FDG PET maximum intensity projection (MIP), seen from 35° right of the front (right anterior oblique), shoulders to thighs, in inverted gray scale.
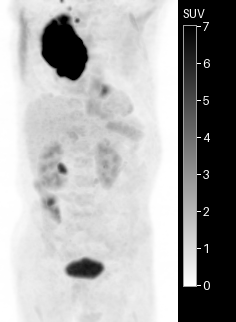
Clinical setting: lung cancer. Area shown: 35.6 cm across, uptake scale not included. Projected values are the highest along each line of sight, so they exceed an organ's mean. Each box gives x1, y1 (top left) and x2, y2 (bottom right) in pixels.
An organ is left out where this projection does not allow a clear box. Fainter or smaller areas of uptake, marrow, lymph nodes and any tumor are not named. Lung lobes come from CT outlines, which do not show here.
| Structure | Location | Uptake |
|---|---|---|
| right kidney | x1=34 y1=132 x2=72 y2=190 | SUV up to 5.8 here |
| left kidney | x1=92 y1=137 x2=125 y2=190 | SUV up to 2.9 here |
| bladder | x1=62 y1=255 x2=110 y2=282 | SUV up to 6.4 here |
Increased uptake in the chest, right of the midline covers x1=38 y1=12 x2=90 y2=81 (peak above the display maximum of SUV 7).
Further areas of uptake project over the abdomen or pelvis at x1=47 y1=198 x2=54 y2=205; SUV up to 4.8 here.